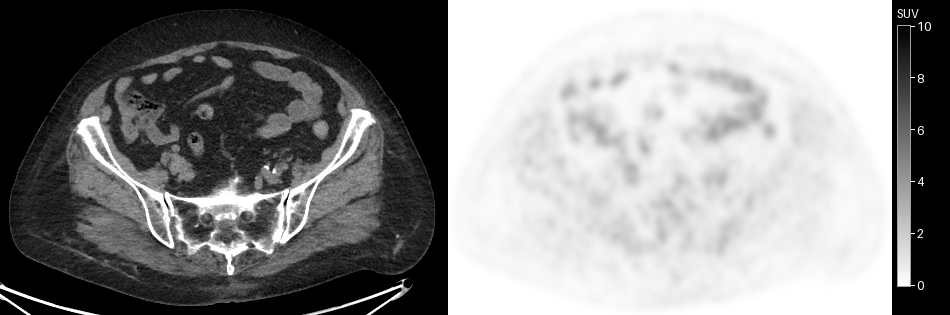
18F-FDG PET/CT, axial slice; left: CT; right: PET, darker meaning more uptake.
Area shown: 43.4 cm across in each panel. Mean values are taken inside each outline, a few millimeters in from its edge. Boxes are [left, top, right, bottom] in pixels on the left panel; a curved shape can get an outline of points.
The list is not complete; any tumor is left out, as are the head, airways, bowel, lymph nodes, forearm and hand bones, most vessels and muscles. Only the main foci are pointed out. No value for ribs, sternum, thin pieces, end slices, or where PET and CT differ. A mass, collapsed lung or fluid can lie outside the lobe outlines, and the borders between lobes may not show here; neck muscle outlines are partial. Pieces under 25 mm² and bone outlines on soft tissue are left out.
Pelvis.
The left iliac artery is at [272, 166, 280, 173]. Right iliac artery: [172, 145, 179, 152]. The left iliac vein is at [264, 172, 279, 183]. Right iliac vein: [179, 158, 188, 174]. Left deep back muscles, [238, 253, 264, 272], SUVmean about 0.7. Right deep back muscles [190, 249, 223, 273]: SUVmean about 0.7. The left gluteus maximus is at outline 364,200 372,200 377,206 375,224 368,232 320,248 288,265 277,263 281,252 316,225, SUVmean about 0.7. The right gluteus maximus is at [78, 206, 182, 271], SUVmean about 0.8. Left gluteus medius, [310, 136, 379, 219], SUVmean about 0.9. Right gluteus medius [69, 153, 143, 222]: SUVmean about 1.0. The right gluteus minimus is at [87, 154, 108, 172]. Left iliopsoas, outline 345,122 345,135 334,159 309,178 295,182 291,167 282,166 283,156 289,154 302,165 314,162 337,138, SUVmean about 0.8. The right iliopsoas is at outline 110,142 139,170 158,168 166,153 180,157 184,167 170,174 161,187 153,188 129,175 119,165, SUVmean about 1.2. Left ilium outline 354,109 367,112 372,122 363,130 351,155 317,184 302,227 282,242 288,193 315,177 334,159 348,132: SUVmean about 1.3. The right ilium is at outline 91,117 98,119 117,163 133,179 163,195 173,247 168,247 153,235 136,191 95,158 78,134 78,125, SUVmean about 1.4. The sacrum is at [165, 179, 286, 269], SUVmean about 1.2.